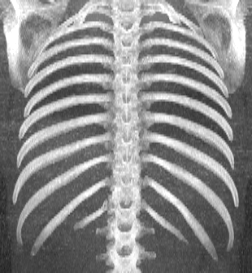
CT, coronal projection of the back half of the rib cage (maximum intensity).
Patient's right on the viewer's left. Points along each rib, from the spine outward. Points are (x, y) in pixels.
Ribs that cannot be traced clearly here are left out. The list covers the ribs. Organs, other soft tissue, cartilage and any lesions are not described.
Right 2nd rib: (56, 29)
Left 2nd rib: (197, 29)
Right 3rd rib: (97, 23)
Left 3rd rib: (156, 23) (197, 38)
Right 4th rib: (97, 41) (77, 42) (56, 49)
Left 4th rib: (156, 41) (177, 44) (197, 52)
Right 5th rib: (97, 58) (76, 60) (55, 65)
Left 5th rib: (155, 59) (176, 60) (197, 66)
Right 6th rib: (97, 79) (76, 79) (55, 86)
Left 6th rib: (155, 77) (176, 78) (197, 86)
Right 7th rib: (97, 98) (76, 100) (55, 105)
Left 7th rib: (155, 97) (176, 98) (197, 105)
Right 8th rib: (97, 118) (76, 122) (56, 129)
Left 8th rib: (155, 117) (176, 120) (197, 129)
Right 9th rib: (97, 139) (76, 146) (56, 155)
Left 9th rib: (156, 137) (176, 145) (197, 155)
Right 10th rib: (97, 160) (76, 171) (55, 183)
Left 10th rib: (155, 160) (176, 170) (197, 183)
Right 11th rib: (96, 186) (75, 203) (53, 224)
Left 11th rib: (155, 185) (175, 201) (195, 225)
Right 12th rib: (95, 215) (75, 226)
Left 12th rib: (153, 213) (174, 230)